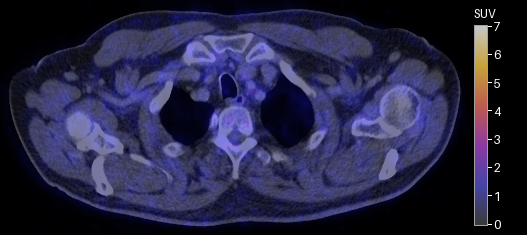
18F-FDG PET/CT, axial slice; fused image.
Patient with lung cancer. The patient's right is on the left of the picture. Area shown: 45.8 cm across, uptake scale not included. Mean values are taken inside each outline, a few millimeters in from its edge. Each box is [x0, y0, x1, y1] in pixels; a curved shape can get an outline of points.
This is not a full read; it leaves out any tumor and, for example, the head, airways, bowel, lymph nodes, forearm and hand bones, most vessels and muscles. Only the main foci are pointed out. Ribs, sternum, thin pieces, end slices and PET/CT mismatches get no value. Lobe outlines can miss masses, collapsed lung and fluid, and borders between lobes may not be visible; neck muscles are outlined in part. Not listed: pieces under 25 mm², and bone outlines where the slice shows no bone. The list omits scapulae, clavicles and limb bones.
Lower neck and top of the chest.
Upper lobe of the left lung, [261, 79, 311, 144], mean SUV 0.4. Upper lobe of the right lung [161, 91, 211, 141]: mean SUV 0.3. The left paraspinal muscles are at [243, 154, 273, 179], mean SUV 0.7. Right paraspinal muscles, [198, 150, 230, 179], mean SUV 0.7. Sternum: [202, 34, 254, 52]. The vertebrae (parts of two levels) are at [211, 107, 256, 176] and [258, 150, 270, 163], mean SUV 1.4. Right ribs: [150, 82, 171, 112] and [211, 116, 216, 125] and [163, 142, 182, 155]. Left ribs: outline 281,62 286,63 291,72 314,91 314,96 307,95 302,87 284,75 281,70 and [307, 131, 323, 149] and [273, 153, 285, 159].